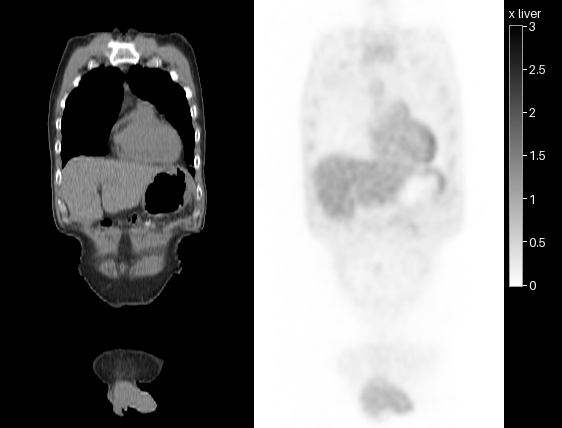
18F-FDG PET/CT, coronal reformat; CT on the left, PET in inverted gray scale on the right.
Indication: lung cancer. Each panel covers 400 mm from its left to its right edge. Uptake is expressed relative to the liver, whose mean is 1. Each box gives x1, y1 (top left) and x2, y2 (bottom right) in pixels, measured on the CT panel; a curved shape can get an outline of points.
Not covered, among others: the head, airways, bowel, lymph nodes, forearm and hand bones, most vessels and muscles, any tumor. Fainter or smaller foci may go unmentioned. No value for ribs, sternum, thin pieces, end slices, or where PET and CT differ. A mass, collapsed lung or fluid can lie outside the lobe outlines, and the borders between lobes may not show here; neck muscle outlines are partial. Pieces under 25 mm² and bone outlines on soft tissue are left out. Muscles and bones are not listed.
The plane lies in the front part of the trunk.
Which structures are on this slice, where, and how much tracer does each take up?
Outlined structures:
- Liver: x1=63 y1=156 x2=160 y2=221; mean uptake on this slice 0.9 times the whole liver's mean
- Left lower lobe: x1=190 y1=169 x2=193 y2=174
- Right lower lobe: x1=63 y1=159 x2=66 y2=165
- Right middle lobe: x1=62 y1=106 x2=116 y2=158; mean uptake 0.2 times the liver's
- Left upper lobe: outline 134,66 139,66 140,69 159,69 160,72 165,72 174,84 181,87 190,112 190,124 193,128 193,161 185,161 184,141 177,128 165,115 165,112 160,111 154,102 150,102 149,99 142,99 141,96 137,96 131,90 128,75 130,74 130,69 133,69; mean uptake 0.2 times the liver's
- Right upper lobe: x1=67 y1=69 x2=122 y2=115; mean uptake 0.2 times the liver's
- Stomach: x1=141 y1=169 x2=190 y2=215; mean uptake 0.3 times the liver's
- Myocardium: x1=150 y1=122 x2=182 y2=161
- Left ventricle: x1=157 y1=131 x2=177 y2=158; mean uptake 0.8 times the liver's
- Right ventricle: x1=115 y1=106 x2=158 y2=165; mean uptake 0.7 times the liver's